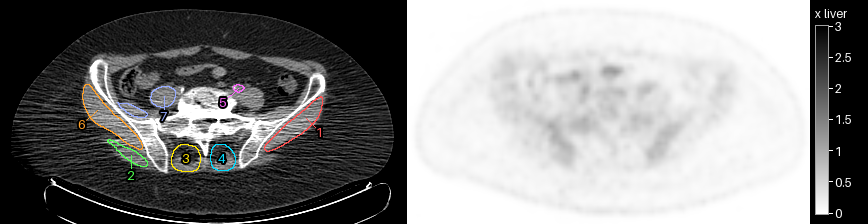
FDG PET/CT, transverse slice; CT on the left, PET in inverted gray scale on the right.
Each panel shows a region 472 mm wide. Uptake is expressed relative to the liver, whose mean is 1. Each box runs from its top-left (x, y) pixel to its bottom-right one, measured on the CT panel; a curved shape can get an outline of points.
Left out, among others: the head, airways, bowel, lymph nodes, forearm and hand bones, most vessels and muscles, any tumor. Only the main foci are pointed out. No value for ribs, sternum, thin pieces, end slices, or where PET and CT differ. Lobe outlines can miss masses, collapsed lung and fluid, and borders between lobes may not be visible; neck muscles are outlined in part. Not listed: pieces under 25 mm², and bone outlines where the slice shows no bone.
The slice passes through the pelvis.
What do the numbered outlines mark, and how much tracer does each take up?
1: left gluteus medius, mean uptake 0.3 times the liver's
2: right gluteus maximus, mean uptake 0.3 times the liver's
3: right deep back muscles, mean uptake 0.2 times the liver's
4: left deep back muscles, mean uptake 0.2 times the liver's
5: left iliac artery
6: right gluteus medius, mean uptake 0.4 times the liver's
7: right psoas and iliacus, mean uptake 0.4 times the liver's
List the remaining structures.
Right iliac artery: (175, 85) to (183, 92)
Left iliac vein: (227, 89) to (238, 98)
Right iliac vein: (176, 92) to (180, 98)
Left psoas: (238, 88) to (262, 109); mean uptake 0.4 times the liver's
Left iliacus: outline (304, 90) (305, 93) (300, 102) (284, 115) (273, 119) (260, 117) (260, 115) (278, 107) (292, 104)
Left ilium: outline (316, 73) (323, 77) (323, 91) (302, 110) (283, 122) (261, 145) (257, 156) (240, 167) (239, 154) (252, 133) (254, 123) (278, 120) (294, 111) (305, 98) (310, 79); mean uptake 0.7 times the liver's
Right ilium: outline (97, 60) (106, 65) (106, 85) (116, 105) (137, 121) (155, 120) (156, 134) (167, 153) (165, 172) (154, 165) (134, 128) (96, 89) (91, 80) (90, 68); mean uptake 0.7 times the liver's
Sacrum: (156, 104) to (254, 154); mean uptake 0.6 times the liver's
Vertebra: (187, 88) to (221, 105)